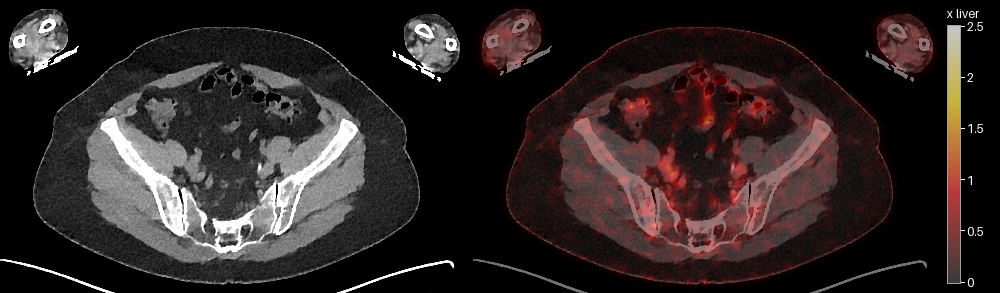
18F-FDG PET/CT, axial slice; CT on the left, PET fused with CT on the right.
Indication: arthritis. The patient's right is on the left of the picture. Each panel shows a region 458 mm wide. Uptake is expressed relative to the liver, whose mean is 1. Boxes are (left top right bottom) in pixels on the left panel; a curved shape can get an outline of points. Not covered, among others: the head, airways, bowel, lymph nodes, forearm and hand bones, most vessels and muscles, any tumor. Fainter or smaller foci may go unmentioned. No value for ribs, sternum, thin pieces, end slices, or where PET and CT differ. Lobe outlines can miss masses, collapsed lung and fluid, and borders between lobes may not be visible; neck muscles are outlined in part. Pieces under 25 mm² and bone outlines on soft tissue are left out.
The slice passes through the pelvis.
Structures:
- Left iliac artery: (261 146 264 153)
- Right iliac artery: (190 154 200 162)
- Left iliac vein: (261 162 273 175)
- Right iliac vein: (185 160 198 173)
- Left paraspinal muscles: (247 248 253 253)
- Right paraspinal muscles: (204 248 212 252)
- Left gluteus maximus: outline 338,203 347,203 349,210 326,232 289,252 280,255 268,253 273,243 299,223; about 0.2 x liver
- Right gluteus maximus: outline 93,193 109,197 162,230 180,237 192,248 195,256 184,259 171,255 111,221 94,205; about 0.2 x liver
- Left gluteus medius: (296 143 363 216); about 0.2 x liver
- Right gluteus medius: outline 90,143 100,146 124,176 146,189 157,206 155,215 104,192 90,181; about 0.2 x liver
- Left gluteus minimus: (324 159 338 170)
- Right gluteus minimus: outline 101,136 109,140 116,153 141,177 141,181 110,161 99,141; about 0.2 x liver
- Left iliopsoas muscle: (265 123 337 173); about 0.1 x liver
- Right iliopsoas muscle: (124 126 184 173); about 0.2 x liver
- Left iliac bone: outline 342,119 354,123 357,132 337,158 304,183 292,221 278,235 273,232 279,216 276,205 278,183 298,173 332,145 338,138; about 0.3 x liver
- Right iliac bone: outline 111,117 136,153 177,186 183,226 180,235 168,229 162,221 147,180 122,158 113,140 102,130 102,122; about 0.3 x liver
- Sacrum: (182 186 277 252); about 0.3 x liver